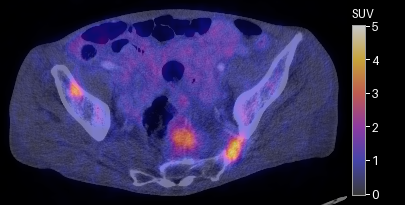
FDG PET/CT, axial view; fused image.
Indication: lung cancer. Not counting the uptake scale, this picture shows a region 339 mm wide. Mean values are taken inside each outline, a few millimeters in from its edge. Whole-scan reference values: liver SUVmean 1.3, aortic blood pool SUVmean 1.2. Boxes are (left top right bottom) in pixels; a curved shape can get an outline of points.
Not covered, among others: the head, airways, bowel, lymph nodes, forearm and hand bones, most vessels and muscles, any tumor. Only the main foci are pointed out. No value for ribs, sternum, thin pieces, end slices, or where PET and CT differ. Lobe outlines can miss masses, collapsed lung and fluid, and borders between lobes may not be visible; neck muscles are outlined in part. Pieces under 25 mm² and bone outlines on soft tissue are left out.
The slice passes through the pelvis.
| Structure | Location | Uptake |
|---|---|---|
| left iliac artery | (217 63 223 71) | - |
| right iliac artery | (101 61 114 68) | - |
| left iliac vein | (218 72 227 82) | - |
| right iliac vein | (111 70 120 83) | - |
| left gluteus maximus | outline 303,123 310,126 310,134 297,151 254,171 230,179 226,177 229,169 244,163 261,147 | SUVmean about 0.4 |
| right gluteus maximus | outline 24,140 56,144 117,167 127,173 131,185 114,185 47,162 29,151 | SUVmean about 0.4 |
| left gluteus medius | outline 318,53 324,56 330,69 331,91 327,99 304,122 261,142 261,135 275,113 308,85 309,64 | SUVmean about 0.4 |
| right gluteus medius | outline 26,75 30,76 37,108 83,146 73,140 29,140 18,131 14,120 15,93 21,78 | SUVmean about 0.4 |
| left gluteus minimus | outline 301,46 307,46 313,53 302,86 287,102 265,117 269,104 291,79 292,60 | SUVmean about 0.5 |
| right gluteus minimus | outline 38,69 48,73 56,99 83,132 64,125 41,105 35,89 | SUVmean about 0.4 |
| left iliopsoas | outline 283,36 290,38 287,45 250,86 240,89 229,82 226,69 231,61 256,60 | SUVmean about 0.7 |
| right iliopsoas | outline 49,52 60,53 86,69 107,73 111,78 107,97 97,97 84,88 70,69 47,57 | SUVmean about 0.6 |
| left ilium | outline 297,33 302,37 291,56 284,88 262,112 253,132 239,144 236,157 229,162 228,157 232,157 232,150 237,149 238,143 235,101 265,75 275,56 | SUVmean about 1.1 |
| right ilium | (51 66 110 140) | SUVmean about 1.2 |
| sacrum | (131 152 228 186) | SUVmean about 0.6 |